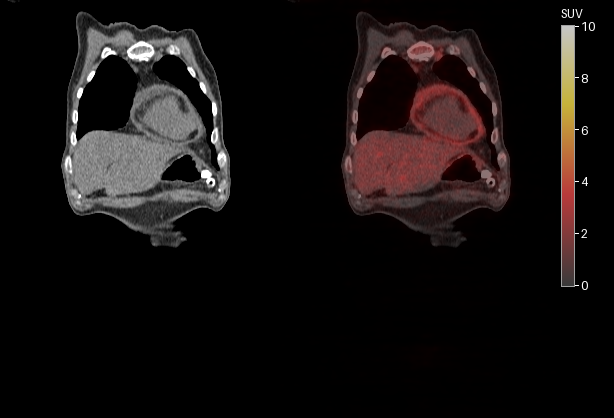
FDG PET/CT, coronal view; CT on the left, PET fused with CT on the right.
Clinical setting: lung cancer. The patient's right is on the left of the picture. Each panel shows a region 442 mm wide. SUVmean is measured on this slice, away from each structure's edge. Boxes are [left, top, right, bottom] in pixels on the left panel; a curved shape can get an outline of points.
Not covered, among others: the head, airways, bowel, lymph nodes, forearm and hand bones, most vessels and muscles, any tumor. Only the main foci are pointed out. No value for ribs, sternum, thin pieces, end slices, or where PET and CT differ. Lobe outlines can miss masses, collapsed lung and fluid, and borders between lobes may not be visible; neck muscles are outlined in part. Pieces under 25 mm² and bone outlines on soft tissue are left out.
The plane lies in the front part of the trunk.
Anatomy and uptake:
- Liver: [73, 131, 185, 194]; SUVmean 1.7
- Right middle lobe: [76, 90, 131, 136]; SUVmean 0.3
- Left upper lobe: outline 163,56 175,56 181,60 188,74 197,82 210,103 212,130 209,140 214,146 218,168 212,162 212,150 207,138 207,127 203,123 203,118 194,106 191,97 186,95 173,81 158,76 154,68 154,64 159,62; SUVmean 0.3
- Right upper lobe: [85, 54, 134, 93]; SUVmean 0.3
- Stomach: [157, 152, 200, 183]; SUVmean 0.7
- Myocardium: [184, 112, 200, 132]
- Right ventricle: [144, 96, 187, 138]; SUVmean 1.1
- Sternum: [127, 41, 153, 59]
- Right ribs: [101, 49, 110, 57] and [87, 71, 93, 81] and [77, 88, 82, 98] and [73, 111, 76, 123] and [71, 133, 75, 143] and [65, 156, 70, 170]
- Left ribs: [170, 47, 178, 53] and [188, 67, 194, 76] and [200, 82, 204, 91] and [212, 103, 216, 115] and [211, 129, 217, 141] and [218, 152, 225, 160]